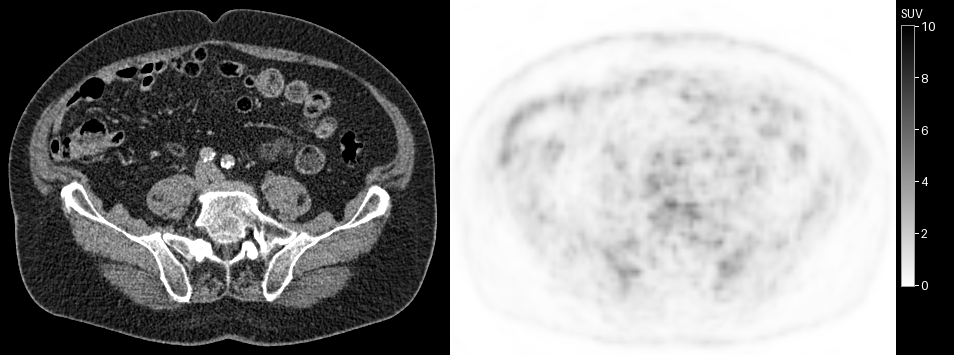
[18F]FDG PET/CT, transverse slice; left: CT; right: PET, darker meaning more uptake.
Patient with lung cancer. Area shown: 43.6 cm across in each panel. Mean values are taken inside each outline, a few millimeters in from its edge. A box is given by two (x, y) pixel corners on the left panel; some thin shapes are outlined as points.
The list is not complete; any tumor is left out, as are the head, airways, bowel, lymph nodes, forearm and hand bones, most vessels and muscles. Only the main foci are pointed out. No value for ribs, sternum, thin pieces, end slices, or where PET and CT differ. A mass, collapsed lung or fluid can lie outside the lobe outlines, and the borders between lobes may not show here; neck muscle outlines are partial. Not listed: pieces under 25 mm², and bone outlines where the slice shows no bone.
The slice passes through the pelvis.
Structures:
- Left common iliac artery: (221, 154)-(234, 168)
- Right common iliac artery: (198, 148)-(214, 161)
- Left common iliac vein: (206, 163)-(224, 181)
- Right common iliac vein: (192, 165)-(210, 190); SUVmean 3.1
- Left deep back muscles: (234, 266)-(259, 299); SUVmean 0.9
- Right deep back muscles: (194, 266)-(222, 301); SUVmean 0.8
- Left gluteus maximus: (288, 268)-(350, 304); SUVmean 0.8
- Right gluteus maximus: (97, 265)-(165, 307); SUVmean 0.7
- Left gluteus medius: (300, 217)-(382, 270); SUVmean 0.9
- Right gluteus medius: (66, 211)-(156, 270); SUVmean 1.1
- Left psoas: (265, 176)-(307, 218); SUVmean 1.4
- Left iliacus: outline (362, 188) (365, 188) (365, 193) (361, 205) (347, 221) (316, 232) (301, 230) (300, 225) (318, 214) (341, 213) (345, 203); SUVmean 0.9
- Right psoas: (151, 176)-(191, 215); SUVmean 1.3
- Right iliacus: (108, 208)-(154, 232); SUVmean 0.8
- Left ilium: outline (372, 185) (387, 193) (387, 210) (354, 227) (335, 230) (309, 245) (294, 262) (290, 281) (284, 289) (271, 301) (266, 299) (261, 285) (272, 257) (301, 233) (321, 236) (347, 223) (357, 213); SUVmean 2.0
- Right ilium: outline (74, 180) (82, 185) (94, 207) (106, 219) (137, 236) (159, 233) (171, 255) (184, 266) (191, 288) (188, 301) (177, 301) (168, 292) (161, 281) (157, 260) (145, 245) (66, 205) (61, 189); SUVmean 2.0
- Sacrum: outline (260, 216) (290, 229) (293, 238) (285, 244) (277, 242) (264, 258) (258, 252) (256, 258) (245, 256) (232, 262) (228, 266) (228, 279) (224, 264) (211, 261) (207, 256) (188, 259) (163, 239) (163, 234) (168, 233) (204, 240) (215, 257) (228, 262) (241, 252) (243, 243) (251, 242) (257, 251) (260, 250) (255, 238) (255, 226) (259, 228) (261, 224) and (212, 231)-(244, 242); SUVmean 1.8
- Vertebra: (197, 193)-(252, 235); SUVmean 2.7 outside the focus
There is a focus of increased uptake in the spine (peak SUV 5.3 in this picture), at (215, 202)-(226, 208).